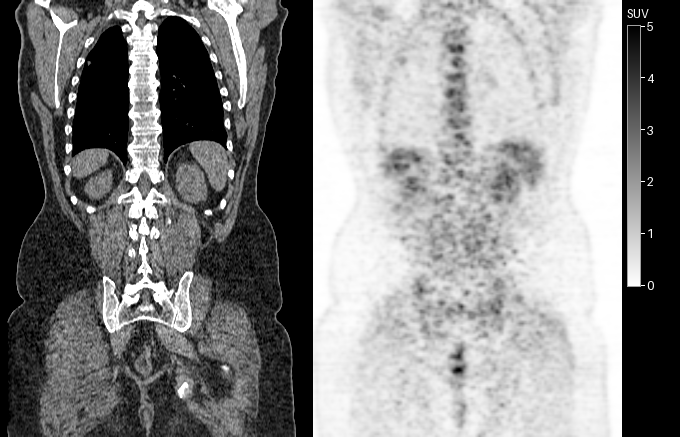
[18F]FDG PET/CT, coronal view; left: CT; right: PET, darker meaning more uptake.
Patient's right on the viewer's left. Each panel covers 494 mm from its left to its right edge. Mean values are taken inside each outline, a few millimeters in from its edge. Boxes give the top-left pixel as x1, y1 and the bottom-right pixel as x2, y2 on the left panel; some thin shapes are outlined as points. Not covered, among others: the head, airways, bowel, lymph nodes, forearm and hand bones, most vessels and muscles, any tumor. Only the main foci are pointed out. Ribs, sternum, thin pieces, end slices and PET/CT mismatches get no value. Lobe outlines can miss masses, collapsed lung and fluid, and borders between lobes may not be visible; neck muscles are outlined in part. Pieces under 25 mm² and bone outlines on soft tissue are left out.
The plane lies in the back part of the trunk.
The left kidney is at x1=176 y1=165 x2=206 y2=203, SUVmean 2.4. The right kidney is at x1=84 y1=169 x2=111 y2=198, SUVmean 2.4. The liver is at x1=72 y1=148 x2=107 y2=177, SUVmean 2.5. Left lower lobe, x1=157 y1=53 x2=226 y2=162, SUVmean 0.7. Right lower lobe, x1=72 y1=68 x2=128 y2=162, SUVmean 0.6. The left upper lobe is at x1=157 y1=17 x2=215 y2=83, SUVmean 0.6. Right upper lobe, x1=79 y1=26 x2=126 y2=87, SUVmean 0.8. The spleen is at x1=188 y1=141 x2=228 y2=190, SUVmean 2.3. Left deep back muscles x1=150 y1=210 x2=191 y2=275 and x1=150 y1=0 x2=156 y2=1: SUVmean 1.7. The right deep back muscles are at x1=94 y1=214 x2=136 y2=286 and x1=116 y1=0 x2=133 y2=8, SUVmean 1.3. Left gluteus maximus, x1=197 y1=300 x2=257 y2=436, SUVmean 0.9. Right gluteus maximus, x1=42 y1=289 x2=115 y2=436, SUVmean 0.8. Left gluteus medius x1=190 y1=274 x2=212 y2=316: SUVmean 1.1. Right gluteus medius at x1=94 y1=287 x2=100 y2=303. The left ilium is at x1=173 y1=272 x2=192 y2=331, SUVmean 2.0. The left ischium is at x1=177 y1=381 x2=187 y2=397. Right ilium, x1=103 y1=276 x2=117 y2=331, SUVmean 1.8. The sacrum is at x1=115 y1=289 x2=175 y2=329, SUVmean 1.7. Left humerus at x1=236 y1=0 x2=246 y2=5. Left scapula outline 208,0 235,0 241,8 235,17 235,25 245,62 246,87 241,108 238,106 240,77 229,28 224,17 214,8 208,7: SUVmean 1.2. The right scapula is at outline 51,9 63,23 75,21 74,25 65,30 59,47 56,69 58,106 55,104 55,68 60,34 52,20 and x1=35 y1=0 x2=50 y2=7, SUVmean 1.1. Vertebrae (parts of 17 levels) x1=132 y1=0 x2=153 y2=12 and x1=161 y1=0 x2=167 y2=3 and x1=115 y1=9 x2=137 y2=22 and x1=145 y1=9 x2=160 y2=18 and x1=130 y1=23 x2=152 y2=38 and x1=131 y1=41 x2=154 y2=55 and x1=129 y1=56 x2=156 y2=70 and x1=129 y1=68 x2=156 y2=83 and x1=129 y1=84 x2=156 y2=98 and x1=130 y1=96 x2=159 y2=113 and x1=129 y1=114 x2=160 y2=130 and x1=129 y1=129 x2=161 y2=149 and x1=129 y1=150 x2=158 y2=166 and x1=131 y1=169 x2=157 y2=183 and x1=119 y1=186 x2=166 y2=217 and x1=129 y1=204 x2=133 y2=217 and x1=152 y1=206 x2=156 y2=217 and x1=139 y1=218 x2=148 y2=233 and x1=168 y1=218 x2=170 y2=222 and x1=133 y1=225 x2=137 y2=237 and x1=150 y1=227 x2=154 y2=237 and x1=129 y1=229 x2=132 y2=237 and x1=155 y1=229 x2=158 y2=237 and x1=139 y1=238 x2=147 y2=256 and x1=129 y1=249 x2=131 y2=256 and x1=138 y1=257 x2=151 y2=275 and x1=127 y1=276 x2=160 y2=293: SUVmean 2.2. Right ribs at x1=122 y1=24 x2=129 y2=31 and x1=127 y1=36 x2=131 y2=44 and x1=84 y1=38 x2=92 y2=48 and x1=77 y1=58 x2=83 y2=67 and x1=72 y1=77 x2=76 y2=85 and x1=68 y1=94 x2=75 y2=102 and x1=68 y1=109 x2=73 y2=117 and x1=65 y1=126 x2=70 y2=134 and x1=65 y1=144 x2=70 y2=153 and x1=65 y1=167 x2=69 y2=173 and x1=126 y1=171 x2=129 y2=181 and x1=71 y1=195 x2=76 y2=203 and x1=87 y1=206 x2=93 y2=211. Left ribs at x1=161 y1=9 x2=175 y2=14 and x1=183 y1=17 x2=199 y2=25 and x1=152 y1=23 x2=156 y2=31 and x1=202 y1=38 x2=209 y2=44 and x1=210 y1=54 x2=215 y2=61 and x1=216 y1=71 x2=220 y2=80 and x1=220 y1=88 x2=226 y2=95 and x1=223 y1=101 x2=229 y2=110 and x1=225 y1=118 x2=229 y2=128 and x1=227 y1=141 x2=231 y2=151 and x1=229 y1=169 x2=232 y2=177 and x1=158 y1=171 x2=163 y2=181 and x1=220 y1=199 x2=225 y2=207 and x1=205 y1=210 x2=211 y2=213.
Further areas of uptake in the abdomen or pelvis: x1=141 y1=368 x2=148 y2=372 and x1=144 y1=354 x2=146 y2=357; highest among them: peak above SUV 5, the top of the scale.